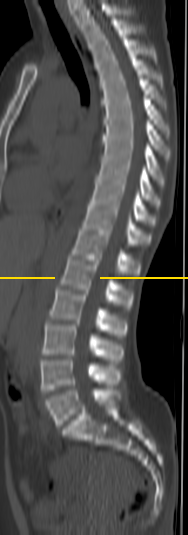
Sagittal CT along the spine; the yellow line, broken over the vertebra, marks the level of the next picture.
The line crosses the L1 vertebral body.
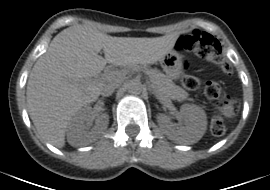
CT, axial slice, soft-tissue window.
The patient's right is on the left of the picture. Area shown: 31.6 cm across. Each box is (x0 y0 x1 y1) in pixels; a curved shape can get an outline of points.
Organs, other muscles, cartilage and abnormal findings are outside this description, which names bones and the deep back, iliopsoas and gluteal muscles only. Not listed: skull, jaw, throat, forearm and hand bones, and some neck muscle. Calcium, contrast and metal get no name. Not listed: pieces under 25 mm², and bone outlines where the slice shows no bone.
| Structure | Location |
|---|---|
| L1 vertebra | (110 97 152 147) |
| left 8th rib | (228 51 237 62) |
| left 9th rib | (241 72 247 84) |
| left 10th rib | (243 103 247 118) |
| left 11th rib | (210 140 225 151) |
| left 12th rib | (176 146 189 150) |
| right 8th rib | (34 52 40 56) |
| right 9th rib | (20 72 26 87) |
| right 10th rib | (23 110 29 127) |
| right 11th rib | (47 144 61 154) |
| right 12th rib | (79 147 90 150) |
| left deep back muscles | (140 142 187 167) |
| right deep back muscles | (76 143 128 166) |